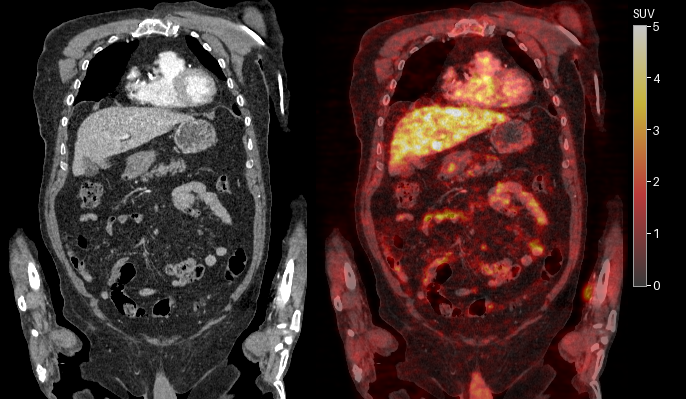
[18F]FDG PET/CT, coronal view; CT on the left, PET fused with CT on the right.
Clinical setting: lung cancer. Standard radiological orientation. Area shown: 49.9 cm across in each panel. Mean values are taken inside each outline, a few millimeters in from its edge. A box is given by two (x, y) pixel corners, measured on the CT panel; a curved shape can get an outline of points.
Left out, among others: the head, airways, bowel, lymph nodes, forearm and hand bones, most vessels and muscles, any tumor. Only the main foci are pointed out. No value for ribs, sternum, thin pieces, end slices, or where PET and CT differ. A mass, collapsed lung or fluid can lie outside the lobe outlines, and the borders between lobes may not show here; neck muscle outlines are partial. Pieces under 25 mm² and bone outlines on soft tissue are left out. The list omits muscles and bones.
The plane lies in the front part of the trunk.
| Structure | Location | Uptake |
|---|---|---|
| gallbladder | (83, 158)-(97, 176) | SUVmean about 1.6 |
| liver | (72, 107)-(191, 175) | SUVmean about 3.5 away from the focus |
| right middle lobe | (75, 68)-(123, 102) | SUVmean about 0.3 |
| left upper lobe | outline (188, 36) (194, 38) (217, 61) (224, 78) (218, 77) (197, 58) (186, 42) and (232, 105)-(238, 112) | SUVmean about 0.4 |
| right upper lobe | (87, 41)-(137, 72) | SUVmean about 0.4 |
| pancreas | (141, 160)-(184, 181) | SUVmean about 1.2 |
| stomach | (173, 118)-(215, 152) and (127, 149)-(156, 174) | SUVmean about 1.0 |
| myocardium | (171, 68)-(217, 108) | SUVmean about 2.1 |
| right atrium | (124, 66)-(143, 101) | SUVmean about 1.7 |
| left ventricle | (185, 73)-(211, 101) | SUVmean about 2.0 |
| right ventricle | (143, 56)-(184, 108) | SUVmean about 2.4 |
| portal and splenic vein | (119, 134)-(128, 138) | - |
| pulmonary artery | (161, 51)-(172, 56) | - |
A focus of increased uptake lies in the liver, at (117, 141)-(123, 148); peak over SUV 5, where the scale ends.